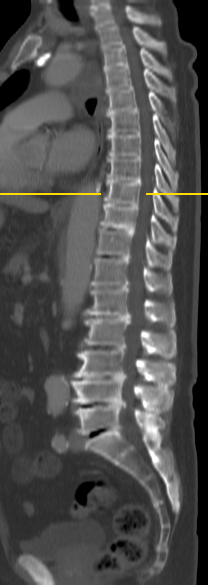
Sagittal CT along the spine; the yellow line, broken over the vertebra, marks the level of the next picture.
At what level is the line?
The slice is at T9.
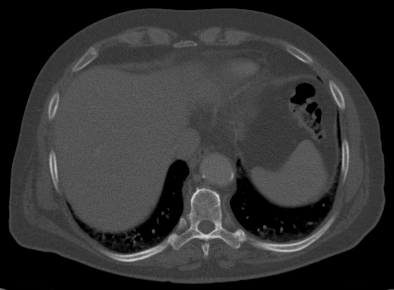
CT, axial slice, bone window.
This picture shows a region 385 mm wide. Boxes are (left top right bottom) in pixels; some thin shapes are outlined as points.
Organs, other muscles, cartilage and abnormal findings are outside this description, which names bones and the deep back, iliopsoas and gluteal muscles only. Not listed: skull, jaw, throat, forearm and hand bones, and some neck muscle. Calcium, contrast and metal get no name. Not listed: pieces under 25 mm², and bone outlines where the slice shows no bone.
[{"structure": "part of T8", "location": "(201 244 208 255)"}, {"structure": "T9 vertebra", "location": "(172 188 239 249)"}, {"structure": "left 6th rib", "location": "(288 45 311 63)"}, {"structure": "left 7th rib", "location": "(329 82 343 109)"}, {"structure": "left 8th rib", "location": "(341 140 348 183)"}, {"structure": "left 9th rib", "location": "outline 332,217 327,229 316,240 302,249 290,252 255,246 247,240 241,241 233,232 239,229 249,239 264,244 296,244 316,234 and (226 217 230 226)"}, {"structure": "right 6th rib", "location": "(72 48 96 70)"}, {"structure": "right 7th rib", "location": "(49 94 59 119)"}, {"structure": "right 8th rib", "location": "(49 151 57 190)"}, {"structure": "right 9th rib", "location": "outline 182,218 186,221 186,227 178,231 179,234 171,245 153,255 123,261 103,252 134,254 150,250 177,232"}, {"structure": "left deep back muscles", "location": "(211 242 251 263)"}, {"structure": "right deep back muscles", "location": "(161 242 200 263)"}]